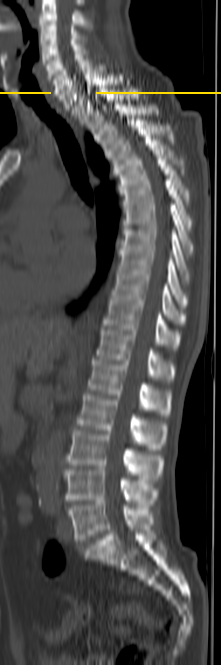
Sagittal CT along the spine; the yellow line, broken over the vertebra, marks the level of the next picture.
The slice is at C7.
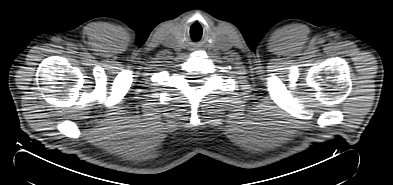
Axial CT, soft-tissue window.
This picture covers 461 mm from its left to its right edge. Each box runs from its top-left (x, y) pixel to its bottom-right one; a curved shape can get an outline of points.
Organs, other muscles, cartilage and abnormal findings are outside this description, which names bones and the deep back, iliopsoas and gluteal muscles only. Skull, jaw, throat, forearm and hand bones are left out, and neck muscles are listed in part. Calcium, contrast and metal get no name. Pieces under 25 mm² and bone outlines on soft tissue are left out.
The part of C6 is at (191, 51) to (206, 56). The C7 vertebra is at (167, 58) to (230, 72). Part of T1 at outline (166, 74) (183, 78) (194, 92) (212, 78) (230, 79) (234, 87) (231, 90) (213, 88) (207, 92) (197, 103) (198, 123) (192, 124) (190, 99) (180, 88) (160, 83). Part of T2 at (160, 93) to (169, 103). Right rib 1 at (151, 72) to (166, 82). Left clavicle: (268, 75) to (311, 116). The right clavicle is at (102, 70) to (131, 106). Left humerus at (307, 57) to (351, 105). Right humerus: (37, 57) to (83, 106). Left scapula at (318, 110) to (341, 126) and (289, 66) to (298, 86) and (288, 88) to (315, 105). Right scapula: (71, 67) to (107, 107) and (58, 120) to (79, 137). Left paraspinal muscles: (201, 95) to (222, 123). The right paraspinal muscles are at (164, 93) to (186, 125).